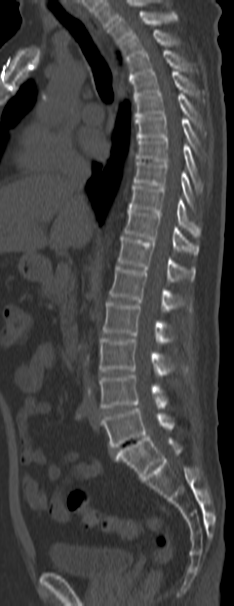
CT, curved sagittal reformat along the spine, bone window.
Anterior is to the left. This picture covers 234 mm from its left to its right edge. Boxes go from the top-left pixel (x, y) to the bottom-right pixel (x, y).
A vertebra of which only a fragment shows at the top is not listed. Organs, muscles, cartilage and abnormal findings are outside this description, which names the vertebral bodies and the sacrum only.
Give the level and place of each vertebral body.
Vertebral bodies, top to bottom:
- C7: (86, 0) to (95, 9) (only partly shown)
- T1: (97, 5) to (114, 24)
- T2: (110, 21) to (130, 40)
- T3: (121, 39) to (141, 56)
- T4: (129, 57) to (150, 74)
- T5: (134, 75) to (158, 95)
- T6: (136, 96) to (163, 116)
- T7: (139, 117) to (167, 137)
- T8: (139, 141) to (167, 161)
- T9: (136, 162) to (166, 185)
- T10: (131, 188) to (163, 211)
- T11: (126, 213) to (160, 239)
- T12: (120, 240) to (152, 266)
- L1: (111, 270) to (146, 299)
- L2: (104, 303) to (138, 332)
- L3: (100, 339) to (135, 368)
- L4: (100, 375) to (137, 407)
- L5: (103, 410) to (143, 446)
- Sacrum and coccyx: (114, 435) to (215, 596)